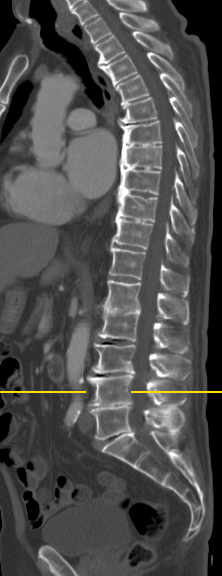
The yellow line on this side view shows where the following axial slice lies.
The slice is at L4.
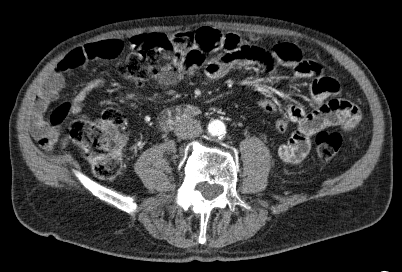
Axial CT, soft-tissue window.
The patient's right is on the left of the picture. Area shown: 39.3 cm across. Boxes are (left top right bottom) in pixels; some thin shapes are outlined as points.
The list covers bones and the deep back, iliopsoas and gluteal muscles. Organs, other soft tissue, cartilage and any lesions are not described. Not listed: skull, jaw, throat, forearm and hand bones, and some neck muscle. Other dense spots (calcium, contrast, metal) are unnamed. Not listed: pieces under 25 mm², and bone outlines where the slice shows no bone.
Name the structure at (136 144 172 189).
Right psoas.
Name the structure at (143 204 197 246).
Right deep back muscles.
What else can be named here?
Left deep back muscles: (210 207 266 246)
Right ilium: outline 75,171 101,187 131,197 135,209 127,212 102,200 81,183
L4 vertebra: outline 193,144 232,157 235,193 249,207 240,204 235,204 232,209 228,204 213,206 206,221 203,243 199,243 201,213 198,207 191,200 188,207 184,207 183,199 178,196 186,178 184,168 193,152
Left psoas: (241 139 269 192)